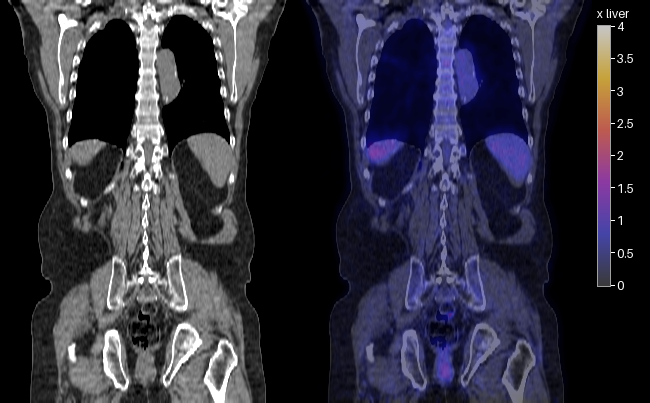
18F-FDG PET/CT, coronal reformat; left: CT; right: fused PET/CT.
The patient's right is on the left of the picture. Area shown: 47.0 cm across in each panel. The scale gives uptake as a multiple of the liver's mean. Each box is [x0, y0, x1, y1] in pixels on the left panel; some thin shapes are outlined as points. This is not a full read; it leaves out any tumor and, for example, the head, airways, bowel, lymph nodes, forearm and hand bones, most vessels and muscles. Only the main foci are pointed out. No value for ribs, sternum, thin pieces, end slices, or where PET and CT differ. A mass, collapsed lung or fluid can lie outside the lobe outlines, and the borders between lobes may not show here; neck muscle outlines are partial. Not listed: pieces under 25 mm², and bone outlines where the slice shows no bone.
The plane lies in the back part of the trunk.
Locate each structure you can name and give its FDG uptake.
Liver, [70, 141, 104, 165], here 1.1 times the whole liver's mean. Left lower lobe [162, 66, 229, 152]: mean uptake 0.3 times the liver's. The right lower lobe is at [69, 53, 138, 149], mean uptake 0.3 times the liver's. Left upper lobe [162, 16, 219, 83]: mean uptake 0.3 times the liver's. The right upper lobe is at [83, 19, 136, 61], mean uptake 0.3 times the liver's. The spleen is at [188, 134, 232, 186], mean uptake 0.8 times the liver's. Aorta, [158, 50, 179, 102], mean uptake 0.8 times the liver's. The left deep back muscles are at [149, 181, 178, 265] and [154, 0, 169, 8], mean uptake 0.3 times the liver's. Right deep back muscles [109, 181, 141, 271] and [126, 0, 142, 11]: mean uptake 0.3 times the liver's. Right gluteus maximus [56, 284, 85, 346]: mean uptake 0.3 times the liver's. Left gluteus medius [183, 259, 234, 336]: mean uptake 0.3 times the liver's. Right gluteus medius, [90, 262, 110, 305], mean uptake 0.3 times the liver's. Left gluteus minimus at [197, 322, 205, 327]. The left hip bone around the acetabulum is at [162, 322, 201, 386], mean uptake 0.4 times the liver's. Left ilium [167, 256, 187, 311]: mean uptake 0.5 times the liver's. Right hip bone [102, 331, 128, 390]: mean uptake 0.3 times the liver's. The right ilium is at [107, 256, 125, 308], mean uptake 0.5 times the liver's. Sacrum, [121, 275, 172, 305] and [142, 262, 150, 274], mean uptake 0.4 times the liver's. Left clavicle: [201, 0, 211, 2]. Right clavicle: [76, 0, 89, 5]. Left femur, [205, 341, 237, 402], mean uptake 0.1 times the liver's. The right femur is at [68, 344, 74, 361]. The left humerus is at [238, 0, 253, 8]. Left scapula outline 212,0 220,0 221,3 223,3 224,0 237,0 237,5 243,6 243,8 246,9 245,15 243,15 242,18 238,19 235,28 236,55 234,66 234,83 236,87 236,99 231,99 233,90 233,66 235,58 233,28 227,18 222,18 221,15 215,15: mean uptake 0.3 times the liver's. Right scapula outline 60,12 63,12 63,15 66,16 67,19 74,19 74,21 77,22 74,27 67,27 66,30 63,31 60,41 59,61 60,71 62,72 63,78 63,83 60,87 60,93 64,97 64,102 60,102 59,99 60,72 58,53 59,37 61,33 59,24: mean uptake 0.4 times the liver's. Vertebrae (parts of 16 levels) [143, 3, 155, 15] and [125, 9, 146, 21] and [152, 9, 170, 21] and [139, 22, 158, 43] and [139, 44, 156, 58] and [139, 56, 154, 71] and [139, 72, 155, 80] and [138, 81, 156, 96] and [136, 97, 157, 111] and [135, 112, 159, 127] and [137, 128, 159, 143] and [132, 144, 143, 171] and [153, 147, 161, 161] and [154, 162, 161, 177] and [130, 166, 137, 177] and [141, 172, 153, 190] and [134, 184, 136, 190] and [155, 187, 158, 193] and [142, 194, 148, 208] and [142, 212, 147, 227] and [143, 231, 147, 243] and [143, 247, 147, 258]: mean uptake 0.7 times the liver's. The right ribs are at [90, 22, 98, 30] and [131, 25, 138, 30] and [137, 37, 138, 43] and [78, 41, 84, 49] and [73, 56, 78, 65] and [71, 72, 76, 80] and [69, 91, 74, 99] and [67, 112, 71, 121] and [132, 125, 134, 136] and [63, 137, 67, 149] and [127, 147, 133, 155] and [66, 169, 70, 177] and [105, 184, 112, 193] and [80, 197, 85, 205]. Left ribs at [173, 6, 194, 15] and [203, 22, 212, 30] and [159, 25, 162, 30] and [214, 37, 220, 46] and [216, 53, 221, 61] and [218, 69, 224, 77] and [221, 87, 226, 96] and [225, 109, 229, 121] and [230, 137, 234, 146] and [162, 147, 167, 152] and [230, 175, 233, 183] and [170, 175, 173, 177] and [218, 206, 221, 211].